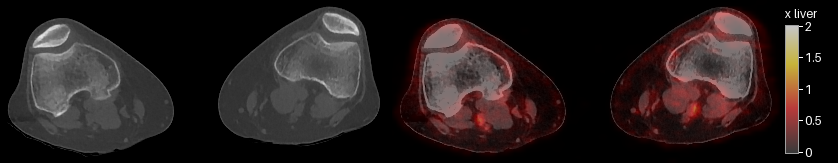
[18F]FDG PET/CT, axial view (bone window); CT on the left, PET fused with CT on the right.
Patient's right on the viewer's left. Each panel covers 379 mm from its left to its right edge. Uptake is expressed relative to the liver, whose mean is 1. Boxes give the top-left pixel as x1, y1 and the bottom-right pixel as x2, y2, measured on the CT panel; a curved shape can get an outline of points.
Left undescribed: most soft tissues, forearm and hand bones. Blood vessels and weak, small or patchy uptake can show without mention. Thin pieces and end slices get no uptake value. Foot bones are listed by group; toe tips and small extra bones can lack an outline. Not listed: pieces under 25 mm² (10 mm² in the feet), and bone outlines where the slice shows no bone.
Level of the knees.
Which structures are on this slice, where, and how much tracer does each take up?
Anatomy and uptake:
Left femur: x1=274 y1=32 x2=362 y2=100; about 0.1 x liver
Right femur: x1=30 y1=41 x2=119 y2=117; about 0.1 x liver
Left kneecap: x1=323 y1=12 x2=359 y2=36; about 0.2 x liver
Right kneecap: x1=33 y1=23 x2=70 y2=48; about 0.1 x liver